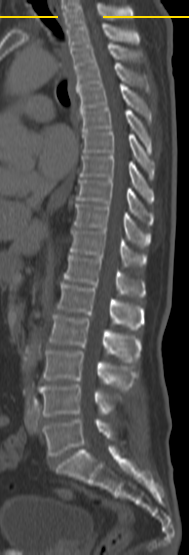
The yellow line on this side view shows where the following axial slice lies.
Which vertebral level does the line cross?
The line crosses the T1 vertebral body.
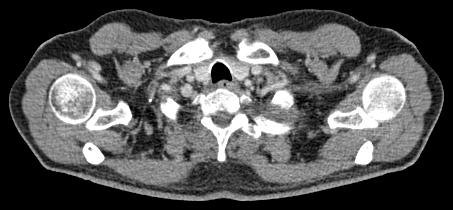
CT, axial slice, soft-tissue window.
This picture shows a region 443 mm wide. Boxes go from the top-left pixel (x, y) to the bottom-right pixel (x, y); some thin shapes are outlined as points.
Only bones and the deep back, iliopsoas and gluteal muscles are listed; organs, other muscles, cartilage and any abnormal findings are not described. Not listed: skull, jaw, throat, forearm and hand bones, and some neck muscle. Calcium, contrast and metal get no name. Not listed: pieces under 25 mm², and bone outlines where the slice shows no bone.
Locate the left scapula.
At (328, 106) to (378, 129) and (356, 141) to (373, 163).
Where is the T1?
At (202, 89) to (239, 114) and outline (203, 118) (207, 118) (220, 129) (230, 126) (232, 121) (241, 123) (247, 120) (244, 125) (228, 135) (224, 147) (225, 157) (222, 160) (217, 159) (219, 140) (216, 133) (203, 125).
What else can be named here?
Right paraspinal muscles: (188, 129) to (216, 156)
Part of T2: (243, 124) to (259, 135) and (232, 115) to (245, 120)
Left rib 2: (257, 119) to (287, 132)
Right scapula: (85, 101) to (131, 130) and (82, 143) to (102, 163)
Right humerus: (50, 74) to (95, 125)
Right rib 1: (162, 100) to (179, 119)
Right clavicle: (166, 40) to (211, 66)
Left humerus: (362, 74) to (405, 122)
Left clavicle: (238, 43) to (279, 65)
Left paraspinal muscles: (229, 132) to (259, 159)
Left rib 1: (271, 92) to (291, 106)